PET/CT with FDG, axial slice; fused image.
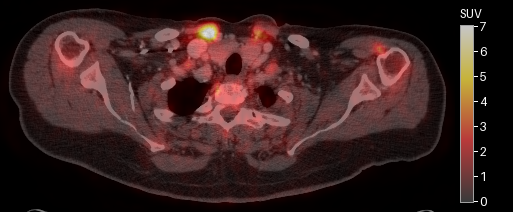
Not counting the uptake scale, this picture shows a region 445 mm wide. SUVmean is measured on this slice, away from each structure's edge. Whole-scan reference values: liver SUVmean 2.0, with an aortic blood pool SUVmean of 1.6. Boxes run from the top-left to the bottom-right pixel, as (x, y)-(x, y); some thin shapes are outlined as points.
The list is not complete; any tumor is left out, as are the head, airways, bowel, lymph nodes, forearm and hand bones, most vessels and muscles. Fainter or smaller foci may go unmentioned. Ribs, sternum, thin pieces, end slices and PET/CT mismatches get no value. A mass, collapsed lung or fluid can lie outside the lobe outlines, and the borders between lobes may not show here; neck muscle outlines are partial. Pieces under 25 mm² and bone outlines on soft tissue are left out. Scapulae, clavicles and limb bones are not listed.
Level of the thoracic inlet.
The upper lobe of the left lung is at (257, 87)-(274, 106). The upper lobe of the right lung is at (168, 79)-(207, 115), mean SUV 0.4, well below the liver. Left paraspinal muscles (232, 125)-(261, 147): mean SUV 0.8. Right paraspinal muscles (192, 124)-(224, 147): mean SUV 0.7. Vertebrae (parts of two levels), (215, 84)-(244, 103) and outline (217, 105) (222, 105) (219, 115) (225, 122) (233, 121) (244, 108) (262, 126) (235, 123) (226, 129) (216, 121) (200, 123) (197, 120) (200, 116) (213, 112), mean SUV 2.1. Right ribs at (162, 79)-(174, 87) and (193, 99)-(213, 115) and (154, 110)-(171, 120). The left ribs are at (278, 90)-(291, 101) and (251, 108)-(288, 124).
There is a focus of increased uptake at the level of the lower neck or upper chest, over 4 cm in front of the spine (peak above the display maximum of SUV 7), at (194, 23)-(218, 43). There is a focus of increased uptake at the level of the lower neck or upper chest, over 4 cm in front of the spine (SUV up to 3.7 here), at (253, 29)-(267, 41). There is a focus of increased uptake at the level of the lower neck or upper chest, 15 cm left of the midline (SUV up to 3.4 here), at (377, 46)-(381, 52).